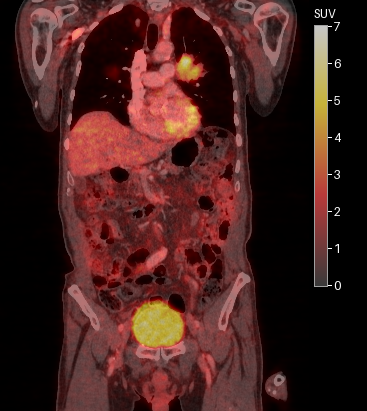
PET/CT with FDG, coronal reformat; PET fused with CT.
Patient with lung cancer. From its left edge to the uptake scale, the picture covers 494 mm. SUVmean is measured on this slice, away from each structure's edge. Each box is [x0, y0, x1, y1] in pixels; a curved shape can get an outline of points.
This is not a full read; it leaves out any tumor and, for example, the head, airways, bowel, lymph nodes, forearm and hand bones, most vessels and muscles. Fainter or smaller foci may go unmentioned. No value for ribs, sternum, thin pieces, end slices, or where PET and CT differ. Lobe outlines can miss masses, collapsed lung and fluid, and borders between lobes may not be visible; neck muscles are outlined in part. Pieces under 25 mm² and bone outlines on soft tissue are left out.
The plane lies in the middle of the trunk.
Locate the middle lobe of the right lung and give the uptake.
At [72, 82, 130, 123]; mean SUV 0.4.
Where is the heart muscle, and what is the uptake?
Outline 180,97 185,97 196,106 200,112 200,126 185,136 166,136 159,123 160,116 173,131 185,131 194,122 193,112 178,100; mean SUV 3.5.
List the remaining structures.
Bladder: [133, 309, 182, 346]; SUV up to 6.0 here
Right atrium: [126, 95, 158, 134]; mean SUV 2.3
Left iliac artery: [190, 277, 196, 291]
Lower lobe of the left lung: [201, 108, 234, 133]; mean SUV 0.3
Left iliac bone: outline 241,271 248,275 249,280 240,286 235,295 231,310 226,318 225,328 219,329 218,320 222,307 232,293 233,285; mean SUV 1.3
Right gluteus minimus: [74, 302, 83, 323]
Left atrium: [168, 97, 174, 104] and [166, 91, 170, 95]
Left external iliac or femoral vein: [186, 315, 196, 333]
Left humerus: [253, 1, 287, 65]; mean SUV 0.8
Right scapula: [54, 1, 76, 26] and [32, 0, 43, 5]; mean SUV 0.8
Right iliac bone: outline 72,284 76,284 95,315 98,322 97,330 93,328 90,318 82,310 77,300 69,293 67,289; mean SUV 1.2
Lower lobe of the right lung: [70, 110, 92, 128] and [118, 117, 126, 124]
Liver: [68, 111, 171, 175]; mean SUV 2.5
Left pubis: [161, 340, 185, 361]; mean SUV 1.4
Upper lobe of the left lung: [170, 7, 232, 119]; mean SUV 0.6
Right external iliac or femoral vein: [121, 322, 129, 344]
Left ribs: [194, 9, 208, 19] and [213, 26, 221, 34] and [226, 46, 231, 55] and [229, 66, 234, 77] and [233, 90, 236, 100] and [233, 114, 237, 124] and [236, 133, 240, 145] and [236, 159, 239, 171] and [235, 180, 239, 190]
Gallbladder: [74, 176, 85, 192]; mean SUV 1.3
Left scapula: [235, 0, 255, 13]; mean SUV 0.5
Upper lobe of the right lung: [74, 5, 147, 89]; mean SUV 0.6
Pulmonary artery: [141, 62, 174, 85]; mean SUV 2.0
Left iliopsoas muscle: [201, 283, 232, 362]; mean SUV 1.0
Right clavicle: [59, 0, 74, 0]
Right iliopsoas muscle: [90, 302, 117, 361]; mean SUV 1.1
Right external iliac artery: [118, 324, 123, 329]
Aorta: [154, 42, 172, 60] and [150, 101, 159, 110] and [152, 221, 158, 235]; mean SUV 2.1
Left external iliac artery: [194, 319, 198, 325]
Right ventricle: [149, 125, 165, 139]; mean SUV 2.0
Portal or splenic vein: [138, 169, 150, 176] and [107, 151, 115, 156] and [159, 169, 167, 175]
Stomach with its contents: [166, 136, 201, 167]; mean SUV 0.4
Left ventricle: [159, 101, 193, 130]; mean SUV 2.9
Right femoral vein: [117, 352, 120, 361]
Left gluteus medius: [241, 294, 250, 326]; mean SUV 0.9
Right pubis: [136, 344, 158, 360]; mean SUV 1.5
Right humerus: [30, 6, 56, 78]; mean SUV 0.7
Pancreas: [127, 170, 142, 192] and [164, 162, 181, 173]; mean SUV 1.5
Vertebra: [151, 3, 165, 10]
Right common iliac artery: [146, 245, 167, 268]; mean SUV 2.2
Left gluteus minimus: [232, 294, 243, 332]; mean SUV 0.8
Right ribs: [109, 4, 123, 12] and [90, 22, 97, 27] and [77, 42, 83, 51] and [76, 60, 80, 74] and [70, 89, 73, 98] and [67, 114, 71, 123] and [65, 138, 68, 148] and [67, 171, 72, 184] and [66, 187, 68, 194]
There is a focus of increased uptake in the chest, left of the midline, next to the upper lobe of the left lung (SUV up to 6.3 here), at [177, 56, 199, 78].